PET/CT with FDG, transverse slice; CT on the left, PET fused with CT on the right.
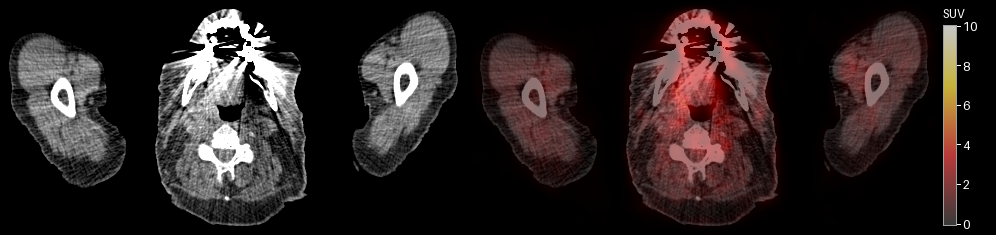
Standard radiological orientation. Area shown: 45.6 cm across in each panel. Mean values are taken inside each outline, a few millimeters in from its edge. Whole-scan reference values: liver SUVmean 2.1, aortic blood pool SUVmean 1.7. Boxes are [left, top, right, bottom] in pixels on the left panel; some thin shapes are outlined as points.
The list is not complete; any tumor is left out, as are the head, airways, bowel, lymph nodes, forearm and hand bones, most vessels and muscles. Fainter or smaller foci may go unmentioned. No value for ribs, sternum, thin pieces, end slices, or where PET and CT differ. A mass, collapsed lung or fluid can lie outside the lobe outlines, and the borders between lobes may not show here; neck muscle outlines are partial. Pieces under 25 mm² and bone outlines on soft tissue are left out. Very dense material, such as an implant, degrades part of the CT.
Level of the middle cervical spine.
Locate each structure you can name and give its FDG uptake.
Outlined structures:
Left humerus: [394, 61, 417, 105]; SUVmean 0.8
Right humerus: [51, 76, 74, 116]; SUVmean 0.8
Cervical vertebrae (parts of two levels): [213, 124, 236, 143] and outline 234,136 239,145 249,145 252,160 240,160 233,165 233,178 230,171 225,170 219,180 216,164 200,157 199,145 207,145 220,162 229,162 236,154 236,148 214,147 211,141 215,139 220,145 226,145; SUVmean 2.0
Increased uptake at the level of the middle of the neck, near the midline, in front of the spine covers [200, 65, 248, 126] (peak SUV 4.1 in this picture). A focus of increased uptake lies at the level of the middle of the neck, over 4 cm in front of the spine, at [251, 36, 258, 54]; peak SUV 3.7 in this picture. There is a focus of increased uptake at the level of the middle of the neck, over 4 cm in front of the spine (peak SUV 3.3 in this picture), at [210, 47, 217, 62]. Focal uptake at the level of the middle of the neck, over 4 cm in front of the spine, near the midline, at [217, 39, 225, 44]: peak SUV 3.0 in this picture.